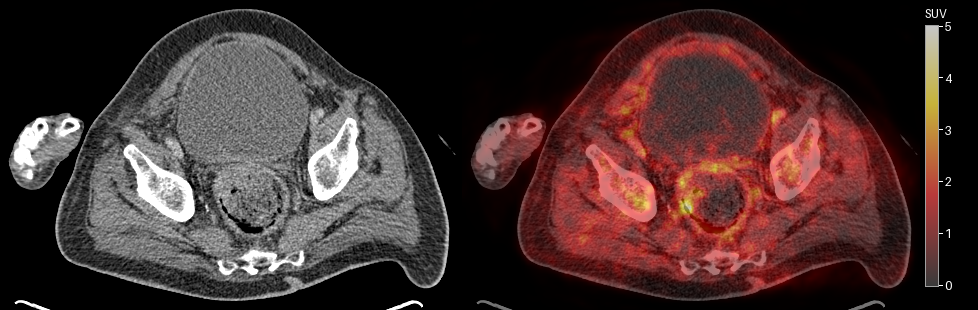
PET/CT with FDG, axial slice; CT on the left, PET fused with CT on the right.
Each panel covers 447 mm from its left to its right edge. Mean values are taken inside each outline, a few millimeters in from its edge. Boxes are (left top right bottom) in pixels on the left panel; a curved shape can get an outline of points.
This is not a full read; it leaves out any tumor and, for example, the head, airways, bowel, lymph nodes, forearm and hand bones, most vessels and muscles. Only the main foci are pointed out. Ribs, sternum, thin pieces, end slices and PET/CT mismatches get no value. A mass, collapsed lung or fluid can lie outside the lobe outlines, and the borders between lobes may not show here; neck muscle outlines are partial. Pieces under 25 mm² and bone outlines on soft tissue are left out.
The slice passes through the pelvis.
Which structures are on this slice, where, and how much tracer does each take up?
[{"structure": "left external iliac artery", "location": "(316 109 324 115)"}, {"structure": "right external iliac artery", "location": "(165 138 174 146)"}, {"structure": "left external iliac vein", "location": "(310 113 318 129)"}, {"structure": "right external iliac vein", "location": "(172 143 183 158)"}, {"structure": "left gluteus maximus", "location": "(312 199 417 260)", "uptake": "SUVmean 0.7"}, {"structure": "right gluteus maximus", "location": "(91 226 218 275)", "uptake": "SUVmean 1.4"}, {"structure": "left gluteus medius", "location": "(342 118 404 211)", "uptake": "SUVmean 1.2"}, {"structure": "right gluteus medius", "location": "(91 159 138 229)", "uptake": "SUVmean 1.4"}, {"structure": "left gluteus minimus", "location": "outline 364,118 369,118 377,146 374,172 360,188 345,194 361,165", "uptake": "SUVmean 1.3"}, {"structure": "right gluteus minimus", "location": "outline 113,149 120,153 132,189 163,217 145,214 121,194 110,172 110,152", "uptake": "SUVmean 1.4"}, {"structure": "left iliopsoas", "location": "(310 98 353 148)", "uptake": "SUVmean 1.0"}, {"structure": "right iliopsoas", "location": "(128 130 177 171)", "uptake": "SUVmean 1.1"}, {"structure": "left ilium and acetabulum", "location": "(309 118 357 200)", "uptake": "SUVmean 1.7"}, {"structure": "right ilium", "location": "(124 144 194 220)", "uptake": "SUVmean 1.9"}, {"structure": "sacrum", "location": "(241 250 303 274) and (218 261 237 274)", "uptake": "SUVmean 1.2"}]